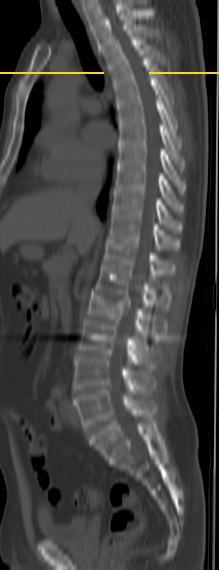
The yellow line on this side view shows where the following axial slice lies.
Level: T4.
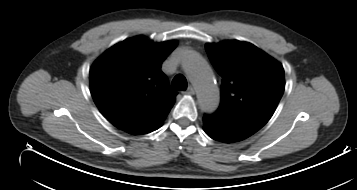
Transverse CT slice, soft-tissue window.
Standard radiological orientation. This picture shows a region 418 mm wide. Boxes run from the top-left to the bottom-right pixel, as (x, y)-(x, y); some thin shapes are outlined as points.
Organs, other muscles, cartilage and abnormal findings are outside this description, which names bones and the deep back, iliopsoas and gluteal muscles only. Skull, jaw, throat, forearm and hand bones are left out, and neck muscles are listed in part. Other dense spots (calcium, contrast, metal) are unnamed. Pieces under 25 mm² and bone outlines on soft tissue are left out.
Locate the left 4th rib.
At (285, 81)-(291, 93).
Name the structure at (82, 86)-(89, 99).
Right 4th rib.
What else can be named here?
Left 5th rib: (267, 104)-(282, 127) and (197, 125)-(209, 141)
Left deep back muscles: (185, 137)-(206, 156)
Sternum: (162, 26)-(209, 40)
Left 2nd rib: (234, 34)-(249, 41)
Right deep back muscles: (155, 134)-(177, 154)
Right scapula: outline (61, 108) (66, 109) (79, 128) (91, 138) (107, 147) (123, 147) (124, 150) (103, 152) (103, 147) (81, 132) (67, 115) (62, 114) (58, 116) (54, 113)
T4 vertebra: (173, 96)-(197, 120) and (170, 126)-(195, 140)
Left scapula: outline (301, 112) (306, 113) (308, 117) (305, 120) (298, 120) (286, 135) (262, 150) (258, 156) (259, 159) (239, 158) (241, 155) (254, 155) (286, 133)
Left 3rd rib: (283, 61)-(290, 72)
Part of T5: (196, 136)-(205, 145) and (157, 133)-(165, 140)
Right 3rd rib: (83, 64)-(88, 76)
Right 5th rib: (145, 120)-(170, 139) and (94, 111)-(112, 132)
Right 2nd rib: (110, 35)-(125, 45)